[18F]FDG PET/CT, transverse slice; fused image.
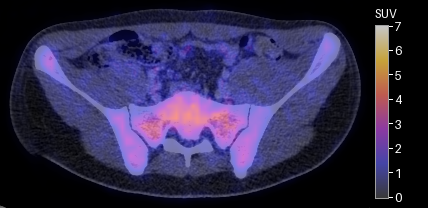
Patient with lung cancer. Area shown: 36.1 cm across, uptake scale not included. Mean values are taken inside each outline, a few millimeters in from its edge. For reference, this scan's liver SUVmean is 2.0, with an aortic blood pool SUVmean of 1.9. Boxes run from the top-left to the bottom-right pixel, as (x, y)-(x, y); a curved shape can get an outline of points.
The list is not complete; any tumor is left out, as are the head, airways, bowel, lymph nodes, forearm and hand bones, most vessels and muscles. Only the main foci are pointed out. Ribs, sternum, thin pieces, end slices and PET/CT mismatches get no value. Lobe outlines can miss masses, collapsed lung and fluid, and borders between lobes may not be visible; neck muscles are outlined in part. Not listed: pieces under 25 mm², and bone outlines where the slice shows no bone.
The slice passes through the pelvis.
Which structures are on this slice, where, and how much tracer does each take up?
Outlined structures:
Left iliac artery: (222, 70)-(229, 78)
Right iliac artery: (147, 70)-(155, 78)
Left iliac vein: (217, 84)-(230, 98)
Right iliac vein: (145, 79)-(156, 93)
Left deep back muscles: (193, 153)-(226, 175); SUVmean 0.7
Right deep back muscles: (150, 151)-(183, 175); SUVmean 0.7
Left gluteus maximus: (257, 128)-(312, 166); SUVmean 0.6
Right gluteus maximus: outline (82, 138) (90, 139) (100, 148) (115, 154) (120, 159) (120, 163) (113, 166) (100, 160) (80, 143); SUVmean 0.6
Left gluteus medius: outline (334, 62) (340, 62) (341, 75) (318, 112) (306, 123) (265, 144) (265, 133) (276, 114); SUVmean 0.8
Right gluteus medius: outline (42, 74) (63, 85) (106, 122) (115, 136) (115, 149) (100, 147) (60, 116) (40, 86); SUVmean 0.8
Left iliopsoas: (228, 50)-(315, 101); SUVmean 0.9
Right iliopsoas: (65, 61)-(144, 106); SUVmean 1.0
Left ilium: outline (325, 33) (337, 36) (340, 42) (337, 55) (326, 69) (291, 93) (270, 116) (244, 177) (237, 177) (231, 163) (231, 147) (248, 127) (251, 105) (266, 107) (273, 104) (297, 84) (313, 64); SUVmean 2.0
Right ilium: outline (42, 45) (49, 48) (59, 67) (77, 87) (105, 107) (114, 110) (127, 108) (129, 127) (147, 150) (146, 166) (141, 173) (131, 173) (125, 166) (121, 145) (107, 116) (83, 95) (44, 70) (37, 69) (34, 54); SUVmean 2.2
Sacrum: (130, 91)-(247, 166); SUVmean 3.1